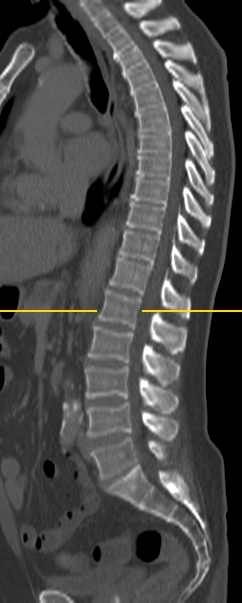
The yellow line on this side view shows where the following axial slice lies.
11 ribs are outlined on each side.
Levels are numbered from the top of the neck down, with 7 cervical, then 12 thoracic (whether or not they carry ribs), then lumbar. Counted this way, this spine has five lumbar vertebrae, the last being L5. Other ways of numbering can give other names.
Level: L1.
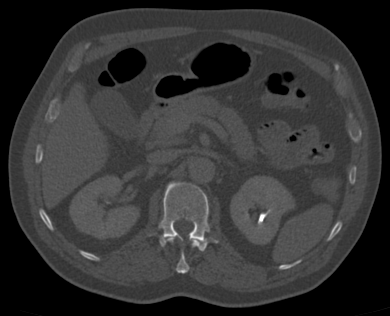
Axial CT, bone window.
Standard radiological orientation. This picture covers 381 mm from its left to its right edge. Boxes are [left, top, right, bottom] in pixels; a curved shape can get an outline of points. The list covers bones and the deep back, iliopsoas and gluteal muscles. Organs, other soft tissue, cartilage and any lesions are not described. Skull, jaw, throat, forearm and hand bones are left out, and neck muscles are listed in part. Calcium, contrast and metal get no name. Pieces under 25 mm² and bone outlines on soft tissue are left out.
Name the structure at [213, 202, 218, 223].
Left psoas.
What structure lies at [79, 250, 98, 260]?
Right 11th rib.
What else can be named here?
Right 10th rib: [39, 209, 52, 229]
Right deep back muscles: [104, 246, 174, 281]
Part of T12: [176, 253, 188, 272] and [193, 240, 198, 246]
Left 8th rib: [350, 130, 360, 140]
L1 vertebra: [159, 183, 218, 251]
Right 9th rib: [36, 144, 41, 161]
Left 9th rib: [350, 165, 355, 183]
Right psoas: [148, 195, 157, 223]
Left deep back muscles: [193, 246, 260, 288]
Right 8th rib: [45, 99, 58, 121]
Left 10th rib: [327, 221, 341, 240]
Left 11th rib: [281, 259, 301, 268]